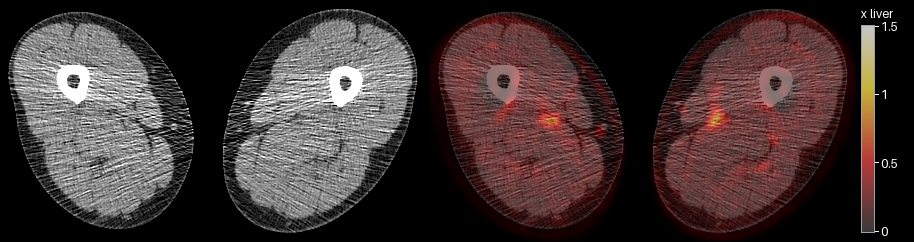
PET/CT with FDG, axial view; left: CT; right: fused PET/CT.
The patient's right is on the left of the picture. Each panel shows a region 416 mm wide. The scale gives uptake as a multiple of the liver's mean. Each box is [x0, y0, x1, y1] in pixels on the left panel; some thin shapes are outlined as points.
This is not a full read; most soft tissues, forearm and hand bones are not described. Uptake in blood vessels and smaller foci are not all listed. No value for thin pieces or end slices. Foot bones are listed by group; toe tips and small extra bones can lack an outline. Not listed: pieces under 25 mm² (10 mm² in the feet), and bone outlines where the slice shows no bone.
Thigh level.
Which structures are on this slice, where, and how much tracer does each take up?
Structures:
Left femur: [328, 66, 362, 107]; mean uptake 0.1 times the liver's
Right femur: [56, 64, 89, 103]; mean uptake 0.1 times the liver's